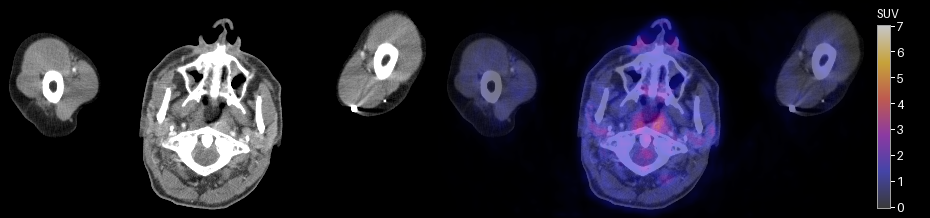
FDG PET/CT, transverse slice; left: CT; right: fused PET/CT.
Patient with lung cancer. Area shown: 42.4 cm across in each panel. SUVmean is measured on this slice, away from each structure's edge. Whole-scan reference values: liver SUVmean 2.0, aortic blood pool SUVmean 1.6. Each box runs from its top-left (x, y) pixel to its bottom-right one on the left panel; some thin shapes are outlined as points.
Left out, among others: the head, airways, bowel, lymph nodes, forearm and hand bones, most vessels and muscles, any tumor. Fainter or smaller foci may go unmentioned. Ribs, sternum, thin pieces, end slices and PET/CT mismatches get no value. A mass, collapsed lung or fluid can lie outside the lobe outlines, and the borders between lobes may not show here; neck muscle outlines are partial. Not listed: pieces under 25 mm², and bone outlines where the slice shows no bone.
Level of the upper cervical spine.
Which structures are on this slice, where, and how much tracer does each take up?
| Structure | Location | Uptake |
|---|---|---|
| left humerus | (374, 43) to (397, 79) | SUVmean about 0.9 |
| right humerus | (43, 70) to (63, 102) | SUVmean about 0.4 |
| cervical vertebrae (parts of two levels) | outline (204, 127) (231, 136) (245, 144) (248, 151) (233, 154) (225, 165) (209, 174) (200, 174) (190, 168) (174, 149) (163, 145) (180, 133) and (203, 135) to (211, 146) | SUVmean about 1.6 |
There is a focus of increased uptake at the level of the upper neck, left of the midline, next to the spine (peak SUV 3.7 in this picture), at (214, 115) to (226, 131).